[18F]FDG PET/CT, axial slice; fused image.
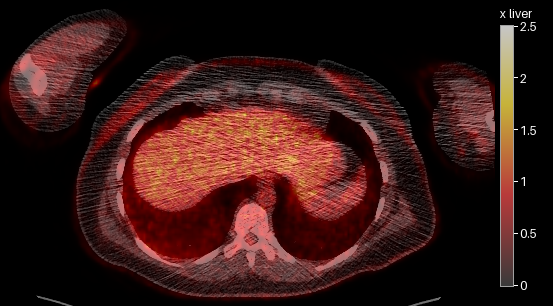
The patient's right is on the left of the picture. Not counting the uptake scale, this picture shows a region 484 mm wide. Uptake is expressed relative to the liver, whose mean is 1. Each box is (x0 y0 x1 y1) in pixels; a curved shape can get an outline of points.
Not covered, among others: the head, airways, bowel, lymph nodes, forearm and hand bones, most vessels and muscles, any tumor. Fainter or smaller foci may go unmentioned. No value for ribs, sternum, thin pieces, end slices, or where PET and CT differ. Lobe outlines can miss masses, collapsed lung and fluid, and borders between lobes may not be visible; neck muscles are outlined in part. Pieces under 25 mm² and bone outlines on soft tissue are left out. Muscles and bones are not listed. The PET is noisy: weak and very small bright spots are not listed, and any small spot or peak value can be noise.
Level of the lung bases and upper abdomen.
Liver (135 114 323 203): mean uptake on this slice 1.1 times the whole liver's mean. Left lower lobe (271 138 380 260): mean uptake 0.4 times the liver's. Right lower lobe (123 147 254 259): mean uptake 0.5 times the liver's. Right middle lobe, outline 185,103 203,108 206,111 204,116 198,120 184,120 174,130 150,137 138,148 130,148 138,132 147,124, mean uptake 0.3 times the liver's. The left upper lobe is at (324 112 364 143). Spleen: (316 183 355 203). Stomach, (304 158 338 183), mean uptake 1.0 times the liver's. Aorta (256 187 275 206): mean uptake 0.7 times the liver's. Inferior vena cava (224 164 249 180): mean uptake 1.0 times the liver's.